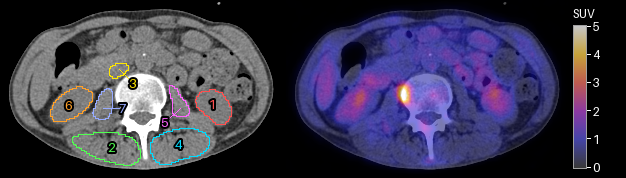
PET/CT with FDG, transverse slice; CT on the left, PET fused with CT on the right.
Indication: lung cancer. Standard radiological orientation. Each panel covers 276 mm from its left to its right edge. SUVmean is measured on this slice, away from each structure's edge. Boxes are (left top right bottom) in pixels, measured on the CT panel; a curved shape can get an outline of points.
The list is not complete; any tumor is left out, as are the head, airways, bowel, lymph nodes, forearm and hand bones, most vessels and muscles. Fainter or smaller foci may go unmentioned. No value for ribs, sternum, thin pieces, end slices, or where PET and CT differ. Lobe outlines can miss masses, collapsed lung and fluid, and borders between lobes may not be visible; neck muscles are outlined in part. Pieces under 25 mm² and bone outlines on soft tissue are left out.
Abdomen.
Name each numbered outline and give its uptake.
1: left kidney, mean SUV 1.7
2: right paraspinal muscles, mean SUV 0.7
3: IVC, mean SUV 0.9
4: left paraspinal muscles, mean SUV 0.6
5: left psoas muscle, mean SUV 0.7
6: right kidney, mean SUV 1.9
7: right psoas muscle, mean SUV 0.9
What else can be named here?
Liver: (30 51 52 108); mean SUV 1.6
Aorta: (135 52 152 70); mean SUV 1.1
Vertebra: (114 75 166 158); mean SUV 1.2 away from the focus
A focus of increased uptake lies in the spine, at (113 87 121 101); peak above the display maximum of SUV 5.